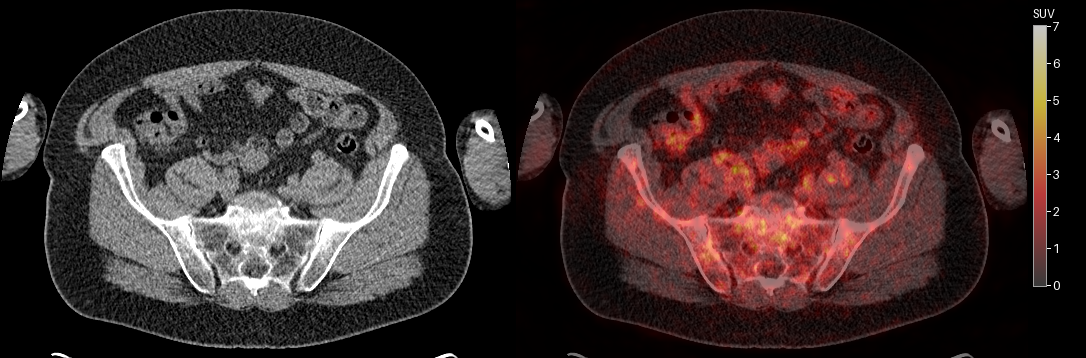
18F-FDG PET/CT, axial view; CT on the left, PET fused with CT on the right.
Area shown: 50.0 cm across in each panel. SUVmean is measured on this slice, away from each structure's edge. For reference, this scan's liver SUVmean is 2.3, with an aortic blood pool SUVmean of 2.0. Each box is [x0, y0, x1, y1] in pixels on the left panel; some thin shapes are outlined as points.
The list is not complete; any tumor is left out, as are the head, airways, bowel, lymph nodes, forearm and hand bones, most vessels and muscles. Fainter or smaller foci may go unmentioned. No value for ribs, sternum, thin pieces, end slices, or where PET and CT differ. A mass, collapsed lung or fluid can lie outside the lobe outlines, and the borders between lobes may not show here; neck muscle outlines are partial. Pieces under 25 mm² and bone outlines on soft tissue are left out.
The slice passes through the pelvis.
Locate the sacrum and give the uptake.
At [188, 204, 320, 294]; mean SUV 2.3.
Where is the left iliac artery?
At [312, 150, 323, 162].
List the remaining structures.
Left gluteus maximus: [320, 257, 419, 303]; mean SUV 0.6
Right iliac bone: outline 115,143 123,144 126,165 140,200 167,220 187,215 190,236 210,272 208,293 198,290 186,276 163,230 127,199 114,170 101,156 107,146; mean SUV 2.0
Right gluteus minimus: outline 104,167 111,170 123,197 137,216 127,213 115,202
Right gluteus medius: [89, 175, 173, 268]; mean SUV 0.9
Left gluteus minimus: [381, 175, 404, 216]
Left paraspinal muscles: [261, 287, 287, 308]; mean SUV 1.1
Left iliopsoas muscle: [300, 152, 388, 217]; mean SUV 1.3
Right iliac vein: [217, 178, 233, 197]; mean SUV 2.1, similar to the liver
Right paraspinal muscles: [221, 284, 248, 306]; mean SUV 1.1
Right iliopsoas muscle: [129, 158, 216, 216]; mean SUV 1.5
Right iliac artery: [223, 167, 236, 179]
Left iliac vein: [280, 183, 302, 200]; mean SUV 2.4, similar to the liver
Left iliac bone: outline 395,144 405,147 407,159 394,178 384,208 370,222 354,230 340,247 327,273 311,290 300,288 301,274 320,239 323,221 328,218 354,220 368,211 388,173; mean SUV 1.9
Left gluteus medius: [337, 169, 427, 269]; mean SUV 0.8
Right gluteus maximus: [103, 260, 190, 303]; mean SUV 0.5